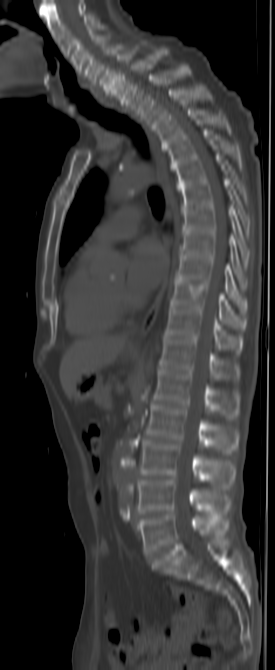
CT, side view through the middle of the spine, bone window.
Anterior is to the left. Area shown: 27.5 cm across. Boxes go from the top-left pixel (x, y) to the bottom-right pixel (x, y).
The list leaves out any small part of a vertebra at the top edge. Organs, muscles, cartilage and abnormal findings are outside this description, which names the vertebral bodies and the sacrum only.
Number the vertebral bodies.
[{"structure": "C1", "location": "(40, 5) to (45, 14) (anterior arch)"}, {"structure": "C2", "location": "(44, 0) to (68, 44) (cut by the top edge)"}, {"structure": "C3", "location": "(62, 38) to (74, 51)"}, {"structure": "C4", "location": "(73, 48) to (88, 66)"}, {"structure": "C5", "location": "(86, 60) to (101, 79)"}, {"structure": "C6", "location": "(102, 70) to (116, 86)"}, {"structure": "C7", "location": "(111, 78) to (129, 99)"}, {"structure": "T1", "location": "(128, 90) to (148, 110)"}, {"structure": "T2", "location": "(143, 104) to (165, 124)"}, {"structure": "T3", "location": "(157, 120) to (179, 144)"}, {"structure": "T4", "location": "(169, 140) to (194, 164)"}, {"structure": "T5", "location": "(176, 160) to (204, 184)"}, {"structure": "T6", "location": "(181, 180) to (212, 204)"}, {"structure": "T7", "location": "(184, 208) to (215, 229)"}, {"structure": "T8", "location": "(184, 235) to (215, 255)"}, {"structure": "T9", "location": "(178, 259) to (212, 279)"}, {"structure": "T10", "location": "(173, 280) to (207, 309)"}, {"structure": "T11", "location": "(167, 313) to (200, 336)"}, {"structure": "T12", "location": "(161, 340) to (196, 369)"}, {"structure": "L1", "location": "(156, 373) to (191, 404)"}, {"structure": "L2", "location": "(147, 405) to (185, 439)"}, {"structure": "L3", "location": "(142, 443) to (179, 474)"}, {"structure": "L4", "location": "(138, 480) to (175, 510)"}, {"structure": "L5", "location": "(139, 515) to (177, 550)"}, {"structure": "sacrum and coccyx", "location": "(152, 540) to (252, 654)"}]